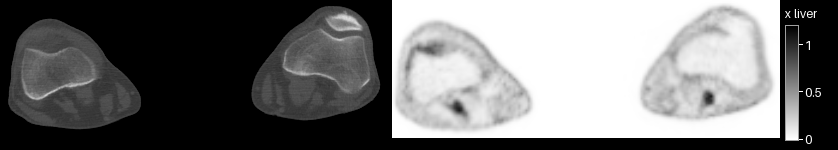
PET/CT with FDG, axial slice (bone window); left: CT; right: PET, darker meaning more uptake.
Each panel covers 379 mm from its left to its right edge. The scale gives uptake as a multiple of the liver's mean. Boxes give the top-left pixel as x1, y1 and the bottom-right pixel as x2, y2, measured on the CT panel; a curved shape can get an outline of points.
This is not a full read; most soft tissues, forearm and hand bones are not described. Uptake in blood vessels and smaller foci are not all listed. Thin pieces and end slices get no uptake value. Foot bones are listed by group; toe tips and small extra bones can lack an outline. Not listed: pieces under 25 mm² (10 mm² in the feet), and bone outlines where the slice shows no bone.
At or near the knees.
Left femur, x1=283 y1=28 x2=369 y2=94, mean uptake 0.1 times the liver's. Right femur x1=21 y1=47 x2=97 y2=100: mean uptake 0.1 times the liver's. Left patella, x1=325 y1=11 x2=362 y2=31, mean uptake 0.1 times the liver's.